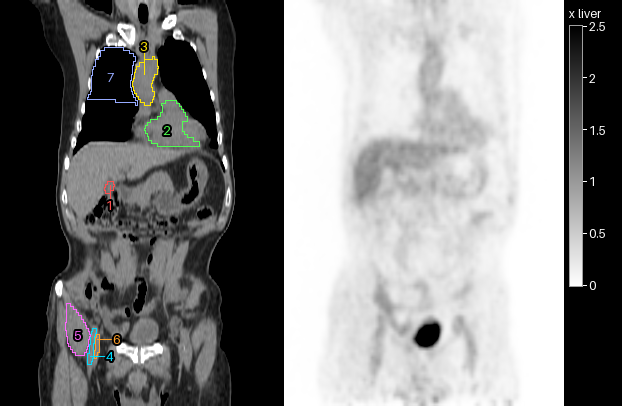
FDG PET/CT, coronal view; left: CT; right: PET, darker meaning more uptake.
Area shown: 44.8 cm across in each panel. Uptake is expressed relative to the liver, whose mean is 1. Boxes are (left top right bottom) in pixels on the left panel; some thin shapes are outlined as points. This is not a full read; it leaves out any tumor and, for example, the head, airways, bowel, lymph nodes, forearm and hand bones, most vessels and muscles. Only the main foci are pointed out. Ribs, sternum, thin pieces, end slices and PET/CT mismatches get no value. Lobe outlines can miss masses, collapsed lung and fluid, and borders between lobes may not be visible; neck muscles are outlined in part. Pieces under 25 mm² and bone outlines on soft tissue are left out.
The plane lies in the front part of the trunk.
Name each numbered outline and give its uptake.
1: gallbladder
2: right ventricle, mean uptake 0.7 times the liver's
3: aorta, mean uptake 0.7 times the liver's
4: right external iliac or femoral artery
5: right iliopsoas, mean uptake 0.3 times the liver's
6: right external iliac or femoral vein
7: right upper lobe, mean uptake 0.1 times the liver's
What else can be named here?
Urinary bladder: (129 319 157 349); peak above 2.5 times the liver's mean, the top of the scale
Liver: (67 141 180 218); here 0.9 times the whole liver's mean
Right lower lobe: (74 134 87 152)
Right middle lobe: (81 100 137 140); mean uptake 0.2 times the liver's
Left upper lobe: (158 37 217 146); mean uptake 0.1 times the liver's
Pancreas: (130 172 171 205); mean uptake 0.6 times the liver's
Stomach: (154 156 207 214); mean uptake 0.5 times the liver's
Left thyroid lobe: (149 0 156 21)
Right thyroid lobe: (129 0 138 24)
Myocardium: (183 119 206 140)
Right atrium: (133 106 146 133); mean uptake 0.7 times the liver's
Left external iliac or femoral artery: (180 328 191 364)
Left femoral vein: (179 340 183 358)
Pulmonary artery: (158 87 173 102)
Left iliopsoas: (194 322 206 349)
Left pubic bone: (141 347 161 361); mean uptake 0.6 times the liver's
Right pubic bone: (117 344 137 361); mean uptake 0.5 times the liver's
Right ilium: (56 281 61 296)
Left clavicle: (163 16 175 27)
Right clavicle: (118 25 134 46); mean uptake 0.4 times the liver's
Right ribs: (106 34 110 46) and (96 50 99 58) and (89 78 89 90) and (81 103 84 111) and (77 122 80 130) and (72 137 75 146) and (65 159 68 168) and (62 191 66 202)
Left ribs: (173 31 183 40) and (191 44 195 49) and (202 69 205 77) and (210 91 213 99) and (215 112 218 124) and (218 134 221 143) and (223 156 226 168) and (226 187 229 205)